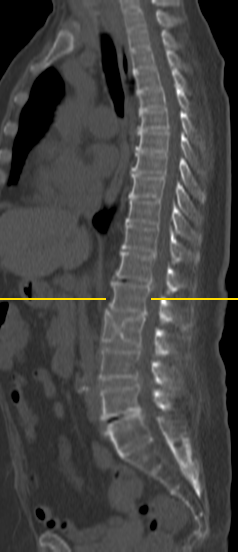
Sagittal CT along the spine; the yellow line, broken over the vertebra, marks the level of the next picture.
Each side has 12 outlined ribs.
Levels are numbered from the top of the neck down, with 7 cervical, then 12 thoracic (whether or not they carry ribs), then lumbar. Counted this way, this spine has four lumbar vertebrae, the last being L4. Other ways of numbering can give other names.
The line crosses the L1 vertebral body.
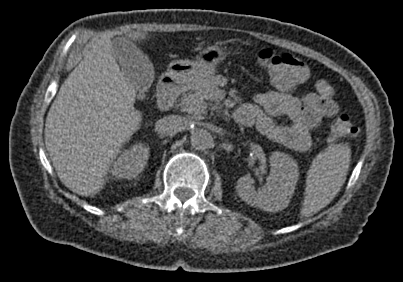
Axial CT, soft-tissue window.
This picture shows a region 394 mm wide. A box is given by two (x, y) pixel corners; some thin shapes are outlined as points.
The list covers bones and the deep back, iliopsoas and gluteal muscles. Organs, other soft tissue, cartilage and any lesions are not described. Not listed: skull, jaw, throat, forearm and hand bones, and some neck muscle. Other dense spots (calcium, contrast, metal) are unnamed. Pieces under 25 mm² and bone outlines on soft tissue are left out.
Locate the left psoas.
At (213, 177)-(219, 196).
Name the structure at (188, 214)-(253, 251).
Left deep back muscles.
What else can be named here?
L1 vertebra: (142, 154)-(221, 213)
Right 11th rib: (83, 204)-(102, 213)
Right 9th rib: (45, 81)-(55, 100)
Right 10th rib: (39, 149)-(50, 171)
Left 10th rib: (348, 161)-(361, 185)
Right deep back muscles: (105, 208)-(175, 242)
Left 11th rib: (277, 223)-(301, 233)